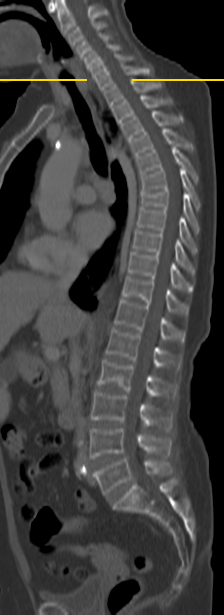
Sagittal CT along the spine; the yellow line, broken over the vertebra, marks the level of the next picture.
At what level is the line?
Level: C7.
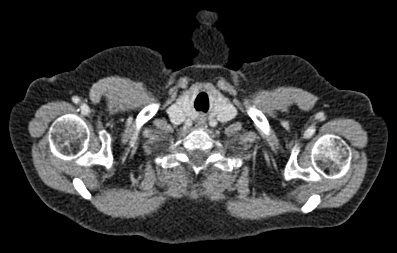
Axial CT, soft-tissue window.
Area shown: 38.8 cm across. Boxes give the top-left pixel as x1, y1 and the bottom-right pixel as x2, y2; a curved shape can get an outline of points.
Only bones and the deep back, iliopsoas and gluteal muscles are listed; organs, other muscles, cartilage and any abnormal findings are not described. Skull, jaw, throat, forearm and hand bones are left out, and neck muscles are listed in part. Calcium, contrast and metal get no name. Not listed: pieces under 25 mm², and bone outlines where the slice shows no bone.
C7 vertebra: x1=171 y1=131 x2=214 y2=148. Part of T1 at x1=208 y1=154 x2=232 y2=170 and x1=162 y1=154 x2=187 y2=167. The left 1st rib is at x1=231 y1=160 x2=241 y2=165. Right 1st rib: x1=156 y1=157 x2=166 y2=162. Left clavicle at x1=248 y1=107 x2=269 y2=135. Right clavicle at x1=135 y1=104 x2=158 y2=128. The left humerus is at x1=311 y1=135 x2=351 y2=179. Right humerus at x1=49 y1=114 x2=88 y2=161. The left scapula is at x1=285 y1=151 x2=323 y2=180 and x1=302 y1=194 x2=320 y2=211. The right scapula is at x1=73 y1=134 x2=112 y2=167 and x1=73 y1=178 x2=90 y2=198. Left deep back muscles at x1=202 y1=169 x2=229 y2=196. Right deep back muscles at x1=162 y1=168 x2=189 y2=191.